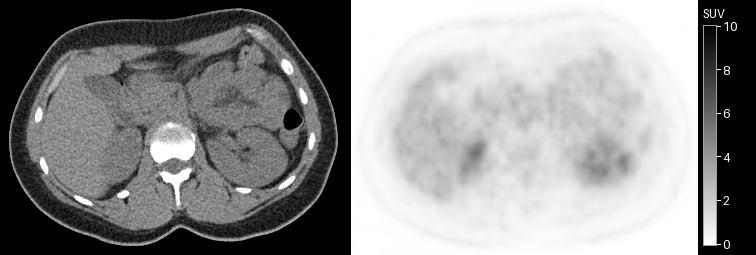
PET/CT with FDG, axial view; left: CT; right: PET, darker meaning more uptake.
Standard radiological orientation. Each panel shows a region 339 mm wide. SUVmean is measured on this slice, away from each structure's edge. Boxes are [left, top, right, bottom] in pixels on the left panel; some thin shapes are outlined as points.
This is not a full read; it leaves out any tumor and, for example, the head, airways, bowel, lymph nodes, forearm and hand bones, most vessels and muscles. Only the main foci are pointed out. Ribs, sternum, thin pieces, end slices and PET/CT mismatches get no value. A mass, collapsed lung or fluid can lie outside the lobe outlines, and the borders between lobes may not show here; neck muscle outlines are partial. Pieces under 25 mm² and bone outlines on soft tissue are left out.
Abdominal level.
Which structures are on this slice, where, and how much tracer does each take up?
| Structure | Location | Uptake |
|---|---|---|
| gallbladder | [83, 76, 119, 102] | mean SUV 1.4, below the liver |
| left kidney | [207, 128, 287, 185] | mean SUV 3.3, above the liver |
| right kidney | [103, 128, 140, 178] | mean SUV 3.7, above the liver |
| liver | [41, 56, 120, 196] and [134, 65, 146, 67] | mean SUV 2.4 |
| pancreas | [123, 80, 170, 110] | mean SUV 2.0, below the liver |
| stomach with its contents | [131, 71, 157, 87] | mean SUV 1.1, below the liver |
| aorta | [167, 103, 186, 119] | mean SUV 2.2, similar to the liver |
| IVC | [137, 114, 150, 122] | - |
| left paraspinal muscles | [183, 177, 248, 221] | mean SUV 0.7 |
| right paraspinal muscles | [106, 183, 173, 225] | mean SUV 0.8 |
| left psoas muscle | [195, 145, 205, 162] | - |
| right psoas muscle | [140, 148, 151, 170] | - |
| vertebra | [151, 142, 194, 161] and [163, 169, 188, 204] | - |
| right ribs | [35, 108, 42, 119] and [40, 157, 46, 172] and [117, 191, 126, 196] and [74, 196, 91, 204] | - |
| left ribs | [281, 60, 291, 73] and [300, 88, 307, 102] and [309, 133, 314, 147] and [280, 176, 294, 187] and [237, 188, 250, 192] | - |
On PET there is increased uptake at [232, 162, 257, 176], [237, 152, 243, 160] and [266, 156, 275, 170], in or next to the left kidney (highest among them: SUV up to 5.0 here). On PET there is increased uptake at [112, 142, 132, 171], in or next to the right kidney (SUV up to 5.5 here).